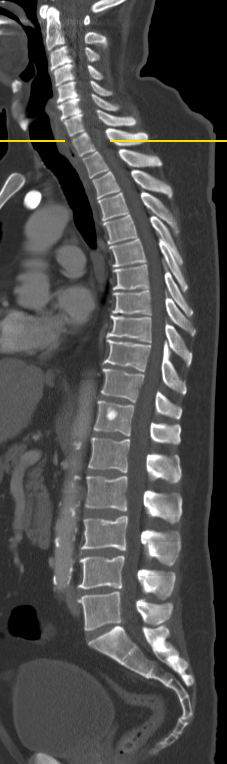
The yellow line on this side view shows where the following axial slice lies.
Level: T1.
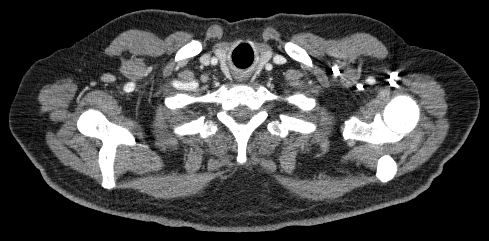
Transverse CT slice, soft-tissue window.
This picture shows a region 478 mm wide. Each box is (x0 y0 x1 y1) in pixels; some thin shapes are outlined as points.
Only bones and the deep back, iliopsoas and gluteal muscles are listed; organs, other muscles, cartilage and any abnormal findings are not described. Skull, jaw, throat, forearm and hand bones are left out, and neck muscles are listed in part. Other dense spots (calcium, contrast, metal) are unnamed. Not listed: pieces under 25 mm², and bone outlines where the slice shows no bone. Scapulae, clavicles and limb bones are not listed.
Labeled structures:
T1 vertebra: outline 219,112 224,112 239,124 247,123 260,112 267,114 245,141 244,162 237,160 239,144 231,129 217,117 and (222 86 262 110)
Part of T2: (268 121 287 136) and (200 121 215 137)
Left 1st rib: (266 92 313 108)
Left 2nd rib: (281 115 312 131)
Right 1st rib: (166 90 220 108)
Right 2nd rib: (177 117 203 133)
Left deep back muscles: (249 131 278 160)
Right deep back muscles: (206 129 235 160)